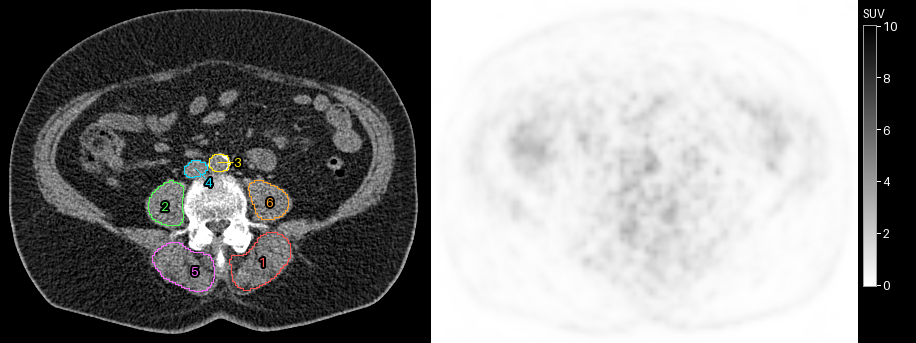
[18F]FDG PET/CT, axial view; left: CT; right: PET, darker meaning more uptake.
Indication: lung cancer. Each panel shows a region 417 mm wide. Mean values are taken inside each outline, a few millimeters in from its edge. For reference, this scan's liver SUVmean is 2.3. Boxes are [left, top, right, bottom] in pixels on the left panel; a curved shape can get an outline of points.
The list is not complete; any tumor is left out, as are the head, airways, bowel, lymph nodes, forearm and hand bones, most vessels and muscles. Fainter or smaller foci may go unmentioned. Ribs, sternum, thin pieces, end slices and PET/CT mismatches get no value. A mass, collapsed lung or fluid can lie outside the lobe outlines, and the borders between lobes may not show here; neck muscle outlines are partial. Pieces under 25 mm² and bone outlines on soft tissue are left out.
Abdominal level.
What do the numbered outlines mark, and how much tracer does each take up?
1: left deep back muscles, SUVmean about 0.9
2: right psoas, SUVmean about 0.9
3: aorta, SUVmean about 2.7, above the liver
4: inferior vena cava, SUVmean about 1.5, below the liver
5: right deep back muscles, SUVmean about 0.9
6: left psoas, SUVmean about 1.0
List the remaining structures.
Vertebrae (parts of two levels): [171, 180, 267, 251] and [197, 234, 211, 245] and [224, 234, 242, 251] and [218, 254, 223, 264]; SUVmean about 1.9